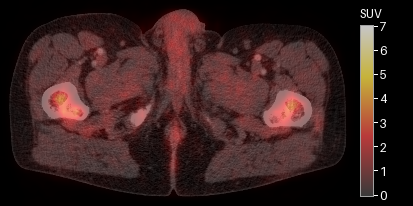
FDG PET/CT, axial view; PET fused with CT.
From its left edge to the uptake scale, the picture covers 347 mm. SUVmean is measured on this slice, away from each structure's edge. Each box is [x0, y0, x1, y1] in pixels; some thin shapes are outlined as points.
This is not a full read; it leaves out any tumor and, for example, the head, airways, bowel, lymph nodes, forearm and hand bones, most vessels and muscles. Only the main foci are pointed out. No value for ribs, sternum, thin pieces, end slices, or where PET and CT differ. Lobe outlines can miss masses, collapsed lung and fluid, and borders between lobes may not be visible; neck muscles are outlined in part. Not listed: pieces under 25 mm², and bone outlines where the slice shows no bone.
Pelvis.
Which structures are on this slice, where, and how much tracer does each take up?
[{"structure": "left gluteus maximus", "location": "[207, 135, 317, 182]", "uptake": "SUVmean about 0.6"}, {"structure": "right gluteus maximus", "location": "[36, 127, 135, 175]", "uptake": "SUVmean about 0.5"}, {"structure": "left inferior pubic (ischiopubic) ramus and ischium", "location": "[205, 113, 217, 126]"}, {"structure": "right inferior pubic (ischiopubic) ramus and ischium", "location": "[128, 102, 151, 126]"}, {"structure": "left femur", "location": "[264, 90, 311, 126]", "uptake": "SUVmean about 2.0"}, {"structure": "right femur", "location": "[41, 82, 88, 120]", "uptake": "SUVmean about 2.2"}]